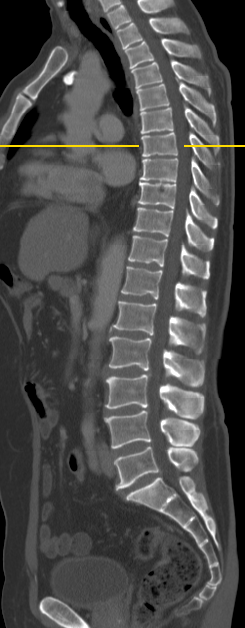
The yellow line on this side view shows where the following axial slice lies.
The line crosses the T7 vertebral body.
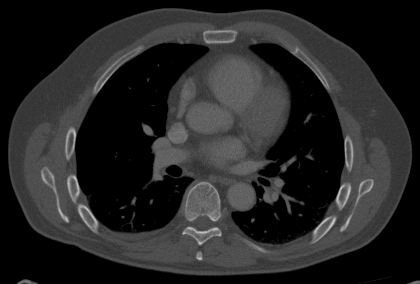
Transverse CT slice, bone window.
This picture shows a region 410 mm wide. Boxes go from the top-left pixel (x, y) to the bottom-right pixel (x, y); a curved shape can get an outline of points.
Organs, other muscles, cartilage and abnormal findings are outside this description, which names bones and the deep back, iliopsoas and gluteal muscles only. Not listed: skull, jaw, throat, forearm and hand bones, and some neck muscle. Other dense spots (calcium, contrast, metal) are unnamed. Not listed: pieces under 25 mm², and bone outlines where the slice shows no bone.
Part of T6 at (196, 252) to (201, 260). The T7 vertebra is at (184, 181) to (220, 220) and (182, 227) to (221, 245). The left 4th rib is at (291, 47) to (327, 86). The left 5th rib is at (345, 135) to (352, 169). Left 6th rib at (336, 183) to (351, 208). Left 7th rib: (312, 215) to (335, 242). Left 8th rib at (244, 241) to (267, 253). The right 4th rib is at outline (139, 46) (143, 46) (143, 48) (114, 69) (103, 85) (94, 91) (94, 86) (99, 78) (121, 56). Right 5th rib: (65, 127) to (75, 159). Right 6th rib: (67, 175) to (78, 200). Right 7th rib: (78, 204) to (97, 231). Sternum: (203, 30) to (236, 43). The left scapula is at outline (366, 179) (371, 179) (373, 185) (358, 200) (347, 226) (341, 230) (354, 207) (358, 186). Right scapula: outline (44, 167) (54, 177) (59, 205) (67, 217) (67, 221) (61, 217) (58, 211) (53, 190) (41, 177) (41, 170). Left deep back muscles at (205, 240) to (247, 262). The right deep back muscles are at (159, 237) to (195, 257).